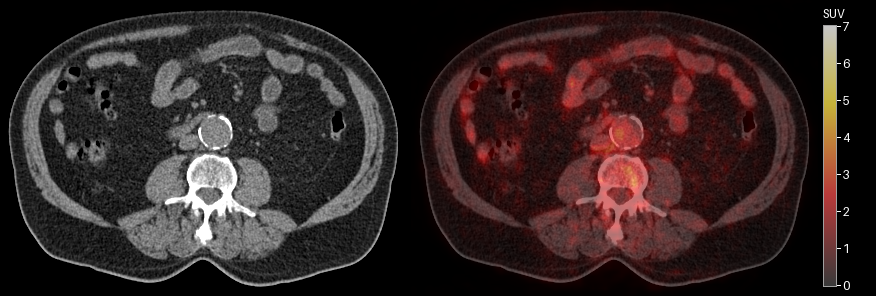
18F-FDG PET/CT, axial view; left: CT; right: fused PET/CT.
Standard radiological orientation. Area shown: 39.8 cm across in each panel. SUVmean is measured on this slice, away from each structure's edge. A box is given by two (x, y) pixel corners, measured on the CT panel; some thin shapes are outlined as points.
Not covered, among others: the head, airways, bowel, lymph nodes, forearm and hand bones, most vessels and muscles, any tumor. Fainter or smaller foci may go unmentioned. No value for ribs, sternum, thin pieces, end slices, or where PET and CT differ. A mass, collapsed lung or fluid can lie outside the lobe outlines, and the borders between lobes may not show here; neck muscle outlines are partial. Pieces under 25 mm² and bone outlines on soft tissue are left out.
The slice passes through the abdomen.
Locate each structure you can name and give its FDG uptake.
Anatomy and uptake:
Aorta: (199, 117)-(232, 148); SUVmean about 2.2
Inferior vena cava: (179, 135)-(198, 149); SUVmean about 1.8
Left deep back muscles: (213, 215)-(276, 257); SUVmean about 0.9
Right deep back muscles: (133, 207)-(198, 256); SUVmean about 0.8
Left psoas: (236, 160)-(269, 205); SUVmean about 0.9
Right psoas: (148, 158)-(179, 200); SUVmean about 1.0
Vertebra: outline (203, 155) (227, 158) (232, 163) (236, 182) (230, 190) (230, 197) (255, 213) (250, 216) (233, 206) (230, 211) (227, 206) (222, 211) (214, 208) (207, 218) (209, 231) (204, 240) (197, 232) (205, 219) (202, 208) (193, 208) (192, 200) (165, 203) (170, 198) (187, 196) (190, 191) (188, 167); SUVmean about 2.4